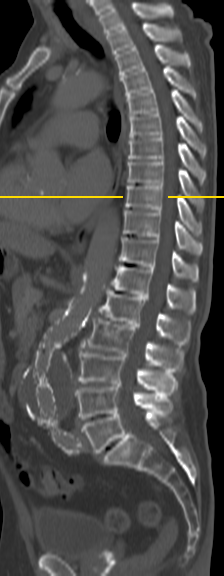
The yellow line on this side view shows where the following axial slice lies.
Level: T9.
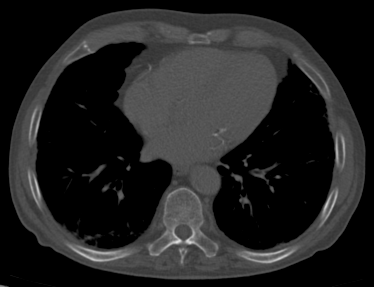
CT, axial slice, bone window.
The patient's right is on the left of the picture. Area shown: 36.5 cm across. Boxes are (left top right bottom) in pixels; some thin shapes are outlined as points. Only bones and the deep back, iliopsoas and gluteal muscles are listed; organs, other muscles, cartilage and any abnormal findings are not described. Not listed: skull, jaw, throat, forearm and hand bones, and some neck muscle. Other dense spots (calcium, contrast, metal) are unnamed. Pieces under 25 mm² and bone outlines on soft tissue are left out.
Part of T8 at (179 247 185 261). T9 vertebra at (150 189 218 257). Left 6th rib: outline 305,62 321,76 329,90 329,98 323,97 317,85 300,67 304,67. Left 7th rib: (336 133 344 171). The left 8th rib is at (319 189 336 228). Left 9th rib at (237 247 296 263). Right 6th rib: (63 50 79 63). Right 7th rib: (29 107 41 146). The right 8th rib is at (28 170 41 209). Right 9th rib: (66 244 133 261). The sternum is at (189 35 209 43). Left deep back muscles at (188 250 229 268). Right deep back muscles at (136 249 178 266).